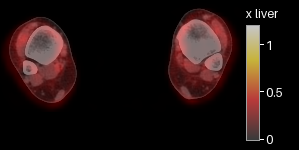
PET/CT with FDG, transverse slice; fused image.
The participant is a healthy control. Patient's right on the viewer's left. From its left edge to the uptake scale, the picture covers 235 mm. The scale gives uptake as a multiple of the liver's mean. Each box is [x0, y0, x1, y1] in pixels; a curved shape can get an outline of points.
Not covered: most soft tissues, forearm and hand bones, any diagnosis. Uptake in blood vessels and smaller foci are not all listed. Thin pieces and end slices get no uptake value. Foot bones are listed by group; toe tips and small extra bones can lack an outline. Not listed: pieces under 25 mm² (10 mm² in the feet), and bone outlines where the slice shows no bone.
The slice passes through the lower legs.
Left fibula [204, 53, 222, 70]: mean uptake 0.1 times the liver's. Right fibula: [23, 60, 37, 74]. Left tibia, [177, 20, 220, 63], mean uptake 0.1 times the liver's. The right tibia is at [25, 26, 63, 65], mean uptake 0.1 times the liver's.